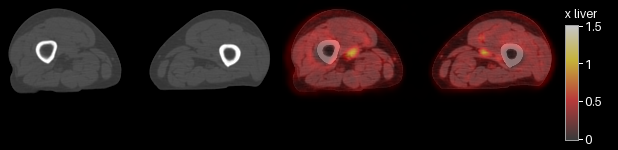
PET/CT with FDG, transverse slice (bone window); CT on the left, PET fused with CT on the right.
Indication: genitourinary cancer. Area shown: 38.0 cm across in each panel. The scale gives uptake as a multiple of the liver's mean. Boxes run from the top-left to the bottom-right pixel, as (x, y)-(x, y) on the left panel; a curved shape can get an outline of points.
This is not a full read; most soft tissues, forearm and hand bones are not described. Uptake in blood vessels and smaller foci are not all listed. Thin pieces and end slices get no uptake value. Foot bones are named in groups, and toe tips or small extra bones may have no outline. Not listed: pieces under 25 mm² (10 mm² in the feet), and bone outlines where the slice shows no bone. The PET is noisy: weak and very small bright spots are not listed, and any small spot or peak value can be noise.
The slice passes through the thighs.
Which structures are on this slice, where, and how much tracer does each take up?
Outlined structures:
- Left femur: (219, 43)-(240, 67); mean uptake 0.1 times the liver's
- Right femur: (35, 40)-(57, 63); mean uptake 0.2 times the liver's